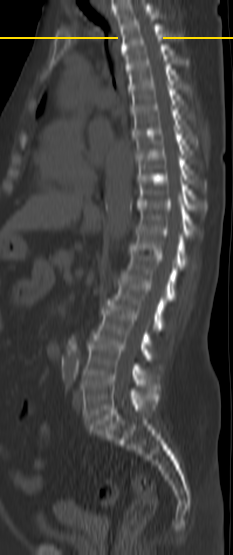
The yellow line on this side view shows where the following axial slice lies.
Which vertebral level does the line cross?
The line runs through the body of T3.
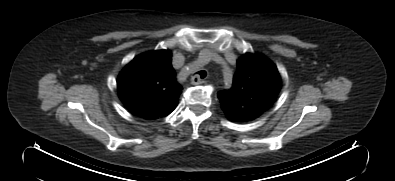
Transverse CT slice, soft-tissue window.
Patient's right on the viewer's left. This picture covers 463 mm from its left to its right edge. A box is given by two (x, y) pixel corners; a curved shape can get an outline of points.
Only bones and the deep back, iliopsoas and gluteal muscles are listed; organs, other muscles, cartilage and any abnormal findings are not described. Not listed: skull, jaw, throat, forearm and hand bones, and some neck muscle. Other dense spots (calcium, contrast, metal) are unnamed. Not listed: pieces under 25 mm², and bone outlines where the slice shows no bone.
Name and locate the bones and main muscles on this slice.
The T3 vertebra is at (185, 86)-(210, 106) and outline (206, 112) (210, 112) (210, 115) (199, 123) (197, 126) (197, 136) (194, 138) (192, 136) (193, 124) (188, 117) (191, 115) (198, 117). The part of T4 is at (171, 108)-(192, 125). Sternum: (182, 28)-(226, 42). The left clavicle is at (220, 38)-(230, 49). Right clavicle: (179, 37)-(190, 47). Left scapula: outline (306, 106) (315, 107) (315, 110) (307, 112) (296, 125) (284, 134) (280, 147) (271, 148) (266, 142) (246, 140) (263, 139) (281, 134) (300, 118). Right scapula at outline (70, 102) (80, 103) (88, 118) (111, 135) (127, 140) (140, 140) (121, 142) (114, 149) (109, 148) (108, 135) (91, 124) (79, 109) (70, 107) (68, 105). The left deep back muscles are at (200, 120)-(221, 136). The right deep back muscles are at (165, 122)-(191, 139). The right ribs are at (155, 44)-(161, 49) and (121, 54)-(132, 64) and (108, 76)-(115, 90) and (164, 99)-(183, 122) and (114, 103)-(130, 120). Left ribs: (278, 64)-(287, 79) and (275, 88)-(290, 109) and outline (269, 114) (262, 124) (245, 130) (237, 130) (224, 126) (221, 120) (225, 119) (229, 123) (236, 125) (248, 125).